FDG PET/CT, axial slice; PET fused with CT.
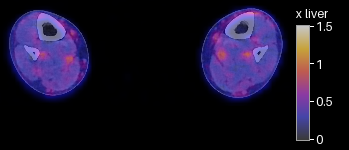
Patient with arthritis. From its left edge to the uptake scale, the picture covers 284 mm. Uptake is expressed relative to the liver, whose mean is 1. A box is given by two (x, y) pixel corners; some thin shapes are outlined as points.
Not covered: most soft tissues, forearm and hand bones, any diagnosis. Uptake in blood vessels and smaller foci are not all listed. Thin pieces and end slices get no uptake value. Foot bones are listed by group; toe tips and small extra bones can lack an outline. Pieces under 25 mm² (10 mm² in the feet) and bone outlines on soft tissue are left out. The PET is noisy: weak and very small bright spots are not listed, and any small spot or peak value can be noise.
The slice passes through the lower legs.
Structures:
Left fibula: (253, 45)-(268, 61)
Right fibula: (24, 45)-(39, 60)
Left tibia: (226, 11)-(255, 40); mean uptake 0.1 times the liver's
Right tibia: (37, 13)-(65, 41); mean uptake 0.1 times the liver's